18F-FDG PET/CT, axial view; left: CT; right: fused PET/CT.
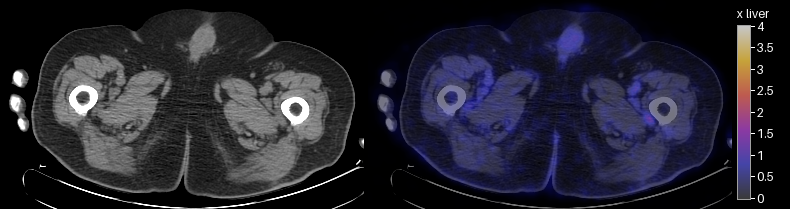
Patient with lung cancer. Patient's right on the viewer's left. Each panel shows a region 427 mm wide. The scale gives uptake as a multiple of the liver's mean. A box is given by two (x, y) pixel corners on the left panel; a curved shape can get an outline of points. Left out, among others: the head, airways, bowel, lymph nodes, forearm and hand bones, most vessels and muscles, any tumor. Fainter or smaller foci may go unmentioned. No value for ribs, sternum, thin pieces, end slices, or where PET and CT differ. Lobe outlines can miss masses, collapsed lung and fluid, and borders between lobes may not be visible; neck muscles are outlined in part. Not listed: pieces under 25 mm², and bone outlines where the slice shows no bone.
Upper thighs.
| Structure | Location | Uptake |
|---|---|---|
| left gluteus maximus | (245, 136)-(296, 176) | about 0.3 x liver |
| right gluteus maximus | (80, 126)-(132, 170) | about 0.4 x liver |
| left femur | (281, 97)-(309, 124) | about 0.2 x liver |
| right femur | (69, 85)-(97, 114) | about 0.4 x liver |